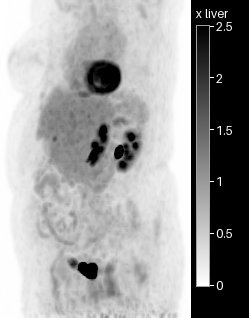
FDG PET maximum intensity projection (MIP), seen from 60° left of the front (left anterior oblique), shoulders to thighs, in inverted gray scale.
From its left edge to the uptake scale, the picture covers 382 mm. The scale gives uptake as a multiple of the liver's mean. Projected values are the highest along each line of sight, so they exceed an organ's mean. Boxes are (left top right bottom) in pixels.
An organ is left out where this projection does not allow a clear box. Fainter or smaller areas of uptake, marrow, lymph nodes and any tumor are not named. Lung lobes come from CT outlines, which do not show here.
Organs that stand out:
- Heart: (59 54 121 98); peak above the display maximum of 2.5 x liver
- Liver: (33 85 119 183); around 1.1 on the scale as projected
- Spleen: (112 92 149 130); around 0.8 on the scale as projected
- Right kidney: (82 117 114 173); peak above the display maximum of 2.5 x liver
- Left kidney: (108 124 145 178); peak above the display maximum of 2.5 x liver
- Bladder: (67 259 101 280); peak above the display maximum of 2.5 x liver